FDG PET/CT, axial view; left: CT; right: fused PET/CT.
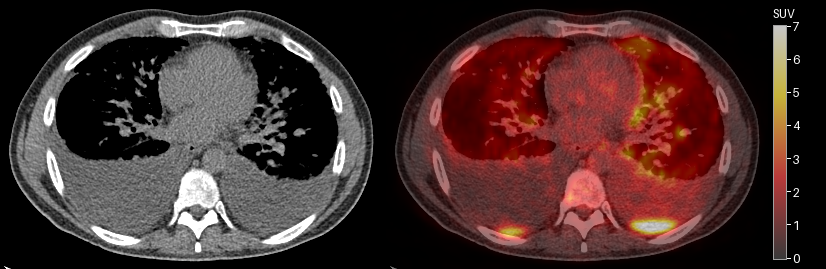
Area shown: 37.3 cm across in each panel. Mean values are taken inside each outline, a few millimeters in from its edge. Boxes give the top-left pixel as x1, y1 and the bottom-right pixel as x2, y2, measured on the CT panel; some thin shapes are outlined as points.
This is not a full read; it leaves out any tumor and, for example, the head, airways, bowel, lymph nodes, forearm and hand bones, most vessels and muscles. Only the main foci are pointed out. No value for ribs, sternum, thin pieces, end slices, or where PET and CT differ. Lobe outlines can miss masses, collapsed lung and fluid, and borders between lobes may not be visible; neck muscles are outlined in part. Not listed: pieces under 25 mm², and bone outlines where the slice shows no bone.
Thoracic level.
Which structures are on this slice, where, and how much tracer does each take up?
Heart muscle, x1=211 y1=69 x2=256 y2=118, mean SUV 2.0. Left atrium, x1=171 y1=103 x2=230 y2=142, mean SUV 1.6. Right atrium x1=157 y1=63 x2=192 y2=110: mean SUV 1.5. Left ventricle, x1=203 y1=85 x2=242 y2=111, mean SUV 2.1. Right ventricle x1=182 y1=45 x2=241 y2=82: mean SUV 1.5. The aorta is at x1=202 y1=148 x2=227 y2=173, mean SUV 1.8. The left paraspinal muscles are at x1=203 y1=226 x2=244 y2=250, mean SUV 0.8. Right paraspinal muscles, x1=154 y1=228 x2=193 y2=250, mean SUV 0.8. Sternum: x1=175 y1=22 x2=219 y2=35. The vertebrae (parts of three levels) are at x1=178 y1=171 x2=217 y2=207 and x1=206 y1=211 x2=216 y2=216 and x1=178 y1=217 x2=217 y2=236 and x1=195 y1=242 x2=199 y2=250. The right ribs are at x1=65 y1=46 x2=91 y2=70 and x1=45 y1=99 x2=53 y2=125 and x1=48 y1=151 x2=62 y2=195 and x1=171 y1=202 x2=180 y2=222 and x1=94 y1=228 x2=139 y2=244. The left ribs are at x1=283 y1=39 x2=312 y2=61 and x1=331 y1=86 x2=341 y2=113 and x1=333 y1=143 x2=344 y2=175 and x1=216 y1=202 x2=232 y2=226 and outline 310,217 312,217 312,221 287,241 263,242 263,240 287,231.
There is a focus of increased uptake in the chest, left of the midline, next to a left rib (peak above the display maximum of SUV 7), at x1=246 y1=219 x2=289 y2=233. Focal uptake in the chest, right of the midline, next to a right rib, at x1=115 y1=228 x2=134 y2=236: SUV up to 5.4 here.